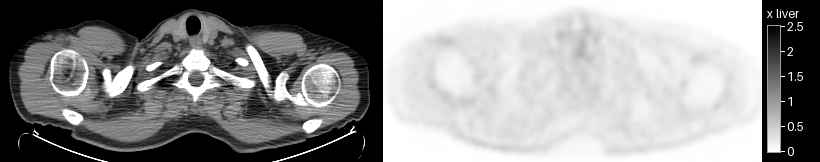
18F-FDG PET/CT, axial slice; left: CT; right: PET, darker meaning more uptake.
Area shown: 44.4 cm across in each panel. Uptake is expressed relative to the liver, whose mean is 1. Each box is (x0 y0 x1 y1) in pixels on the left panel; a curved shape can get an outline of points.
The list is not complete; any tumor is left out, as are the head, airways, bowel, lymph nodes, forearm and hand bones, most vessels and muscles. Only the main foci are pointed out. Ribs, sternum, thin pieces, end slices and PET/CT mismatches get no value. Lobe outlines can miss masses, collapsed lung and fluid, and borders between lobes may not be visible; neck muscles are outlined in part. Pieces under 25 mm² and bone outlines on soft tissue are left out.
Level of the thoracic inlet.
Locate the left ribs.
At (236 59 246 65) and outline 212,67 226,74 248,80 252,85 240,87 215,74 211,70.
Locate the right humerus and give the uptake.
At (50 50 88 96); mean uptake 0.1 times the liver's.
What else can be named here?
Right scapula: outline 105,71 111,79 109,84 104,90 95,90 81,103 81,119 78,122 68,120 62,109 69,97 86,87 92,90 102,88 106,83; mean uptake 0.3 times the liver's
Left thyroid lobe: (201 20 209 42)
Right clavicle: (104 68 130 97); mean uptake 0.2 times the liver's
Right thyroid lobe: (175 21 186 38)
Vertebrae (parts of two levels): (182 50 209 70) and outline 184,73 188,74 187,82 193,88 203,84 204,73 212,75 222,85 206,88 194,99 194,95 186,88 172,84; mean uptake 0.5 times the liver's
Right ribs: (147 62 161 70) and outline 175,67 179,67 180,69 177,72 161,78 150,88 140,89 139,86 145,81 154,79
Left deep back muscles: (199 90 223 113); mean uptake 0.4 times the liver's
Right deep back muscles: (165 88 188 112); mean uptake 0.3 times the liver's
Left clavicle: outline 249,48 252,48 257,53 262,62 269,79 267,87 260,78 249,53 and (270 91 274 98)
Left humerus: (301 64 339 107); mean uptake 0.1 times the liver's
Left scapula: outline 282,74 286,75 287,91 291,94 300,93 317,110 322,121 313,130 305,129 306,114 297,103 289,99 275,99 274,89; mean uptake 0.2 times the liver's